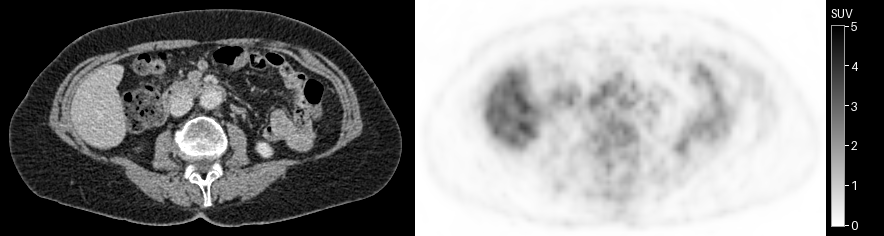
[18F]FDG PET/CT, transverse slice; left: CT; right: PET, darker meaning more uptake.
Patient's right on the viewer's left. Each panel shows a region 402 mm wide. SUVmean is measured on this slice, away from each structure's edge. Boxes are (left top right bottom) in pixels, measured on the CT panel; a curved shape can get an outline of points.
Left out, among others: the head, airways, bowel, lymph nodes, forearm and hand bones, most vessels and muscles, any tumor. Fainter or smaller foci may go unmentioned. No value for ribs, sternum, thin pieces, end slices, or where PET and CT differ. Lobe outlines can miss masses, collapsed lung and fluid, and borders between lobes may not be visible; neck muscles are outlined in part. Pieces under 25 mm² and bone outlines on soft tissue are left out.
Abdomen.
The left kidney is at (256 143 272 157). Liver, (70 64 126 148), mean SUV 2.5. Aorta (201 93 221 108): mean SUV 1.9. The IVC is at (170 95 192 115), mean SUV 1.9. Left paraspinal muscles (213 172 266 200): mean SUV 0.6. Right paraspinal muscles, (144 178 200 203), mean SUV 0.8. The left psoas muscle is at (227 124 247 163), mean SUV 0.7. The right psoas muscle is at (154 130 172 166), mean SUV 0.8. The vertebrae (parts of two levels) are at (178 116 226 155) and (213 161 221 174) and (184 164 193 177) and outline 213,170 218,173 218,177 209,184 210,205 204,205 204,192 198,183 191,182 191,173 195,173 204,181 207,179 208,173, mean SUV 2.0.